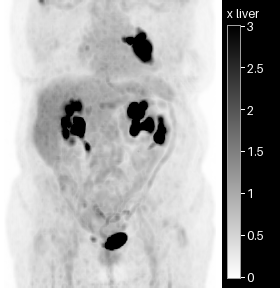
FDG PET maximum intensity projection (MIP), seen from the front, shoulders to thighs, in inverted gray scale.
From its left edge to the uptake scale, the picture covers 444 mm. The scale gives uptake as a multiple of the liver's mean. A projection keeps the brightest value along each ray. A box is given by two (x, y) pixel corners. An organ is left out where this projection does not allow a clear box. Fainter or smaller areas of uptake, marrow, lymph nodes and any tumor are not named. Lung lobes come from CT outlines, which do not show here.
The spleen is at (126, 75)-(176, 103), projected value about 0.8 x the liver's mean. Liver (31, 79)-(131, 168): projected value about 1.1 x the liver's mean. Right kidney (52, 94)-(89, 150): peak over 3 x liver, where the scale ends. Left kidney, (120, 99)-(170, 148), peak over 3 x liver, where the scale ends. Urinary bladder, (90, 232)-(128, 250), peak over 3 x liver, where the scale ends.
Increased uptake in the chest, left of the midline covers (122, 28)-(153, 64) (peak over 3 x liver, where the scale ends).
Further areas of uptake project over the abdomen or pelvis at (84, 142)-(90, 150); peak over 3 x liver, where the scale ends.